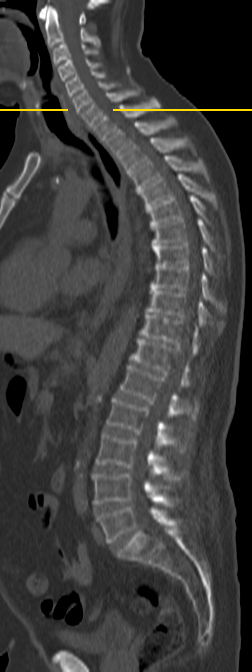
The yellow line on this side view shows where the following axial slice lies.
The line crosses the C7 vertebral body.
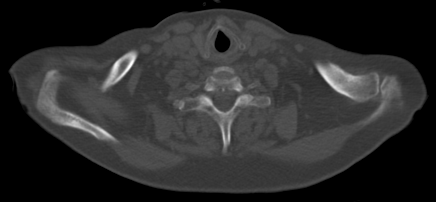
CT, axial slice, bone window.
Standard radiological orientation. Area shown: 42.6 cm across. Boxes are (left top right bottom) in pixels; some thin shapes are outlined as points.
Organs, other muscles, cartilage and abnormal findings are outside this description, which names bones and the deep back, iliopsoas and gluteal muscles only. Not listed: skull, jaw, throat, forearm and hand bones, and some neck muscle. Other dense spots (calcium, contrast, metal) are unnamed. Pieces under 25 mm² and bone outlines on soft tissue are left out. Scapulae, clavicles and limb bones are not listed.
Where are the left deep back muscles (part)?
At (233 110 263 147).
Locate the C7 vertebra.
At (204 76 243 91) and (185 84 198 89) and (247 81 260 89) and (238 96 244 103).
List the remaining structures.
Right 1st rib: (173 100 182 105)
Part of T1: outline 202,95 207,96 219,112 230,110 236,99 241,104 235,108 237,114 230,122 229,144 224,152 221,127 212,115 200,109 179,109 185,98 and (241 95 269 107)
Part of C6: (213 65 233 72)
Right deep back muscles (part): (186 114 217 150)